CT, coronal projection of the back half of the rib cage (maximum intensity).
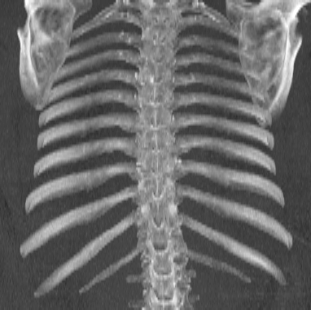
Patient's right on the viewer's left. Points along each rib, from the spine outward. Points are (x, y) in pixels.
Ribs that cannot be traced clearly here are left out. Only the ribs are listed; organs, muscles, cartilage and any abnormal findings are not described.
Right rib 1: (131, 4) (110, 8)
Right rib 2: (131, 18) (111, 18) (89, 25)
Right rib 3: (129, 37) (109, 38) (87, 45)
Right rib 4: (128, 55) (107, 56) (86, 63)
Right rib 5: (126, 75) (105, 75) (84, 82)
Right rib 6: (125, 95) (104, 96) (83, 102)
Right rib 7: (125, 121) (104, 120) (83, 128)
Right rib 8: (126, 145) (105, 145) (84, 151)
Right rib 9: (126, 168) (106, 172) (85, 180)
Right rib 10: (127, 192) (107, 203) (87, 213)
Right rib 11: (129, 220) (109, 234) (91, 249)
Right rib 12: (133, 254) (114, 267) (94, 279)
Left rib 1: (190, 7) (210, 12)
Left rib 2: (190, 19) (210, 22) (231, 30)
Left rib 3: (188, 40) (208, 43) (228, 48)
Left rib 4: (186, 59) (207, 60) (227, 65)
Left rib 5: (184, 78) (205, 79) (225, 84)
Left rib 6: (183, 98) (204, 98) (225, 104)
Left rib 7: (183, 119) (204, 120) (225, 125)
Left rib 8: (184, 143) (205, 142) (226, 148)
Left rib 9: (185, 167) (206, 169) (227, 177)
Left rib 10: (186, 190) (207, 199) (228, 209)
Left rib 11: (187, 221) (209, 233) (232, 245)
Left rib 12: (191, 254) (213, 262) (235, 270)